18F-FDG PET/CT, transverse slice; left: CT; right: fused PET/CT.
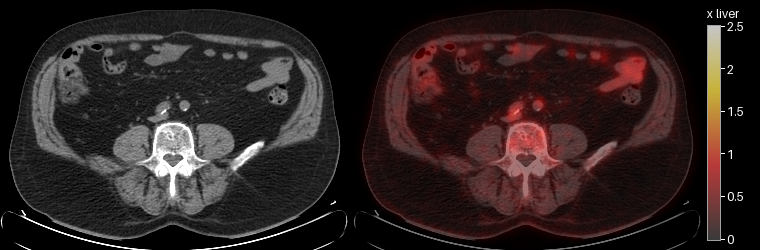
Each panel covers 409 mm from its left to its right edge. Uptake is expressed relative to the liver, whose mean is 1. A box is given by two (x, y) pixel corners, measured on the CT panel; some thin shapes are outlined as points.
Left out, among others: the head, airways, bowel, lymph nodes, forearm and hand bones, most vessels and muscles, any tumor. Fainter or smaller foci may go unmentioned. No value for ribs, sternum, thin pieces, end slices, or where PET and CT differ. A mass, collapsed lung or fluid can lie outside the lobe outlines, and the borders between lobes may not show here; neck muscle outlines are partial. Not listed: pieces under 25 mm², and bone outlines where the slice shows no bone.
Level of the iliac crests.
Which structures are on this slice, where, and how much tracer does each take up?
| Structure | Location | Uptake |
|---|---|---|
| left common iliac artery | (179, 101)-(189, 110) | - |
| right common iliac artery | (156, 102)-(170, 113) | - |
| right common iliac vein | (150, 115)-(161, 122) | - |
| left deep back muscles | (179, 169)-(227, 212) | mean uptake 0.3 times the liver's |
| right deep back muscles | (117, 172)-(167, 211) | mean uptake 0.3 times the liver's |
| left psoas | (198, 125)-(231, 157) | mean uptake 0.2 times the liver's |
| right psoas | (116, 126)-(148, 161) | mean uptake 0.3 times the liver's |
| left ilium | outline (258, 142) (262, 142) (262, 146) (242, 164) (234, 168) (235, 159) (247, 148) | - |
| vertebrae (parts of two levels) | outline (168, 123) (178, 123) (186, 127) (192, 138) (194, 154) (207, 161) (190, 173) (185, 167) (180, 167) (174, 176) (172, 195) (171, 175) (165, 165) (155, 173) (145, 165) (137, 163) (152, 155) (156, 130) and (159, 167)-(166, 175) and (178, 168)-(186, 174) | mean uptake 0.7 times the liver's |